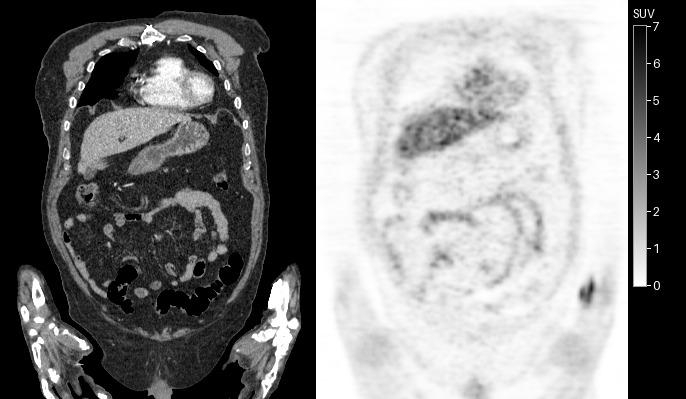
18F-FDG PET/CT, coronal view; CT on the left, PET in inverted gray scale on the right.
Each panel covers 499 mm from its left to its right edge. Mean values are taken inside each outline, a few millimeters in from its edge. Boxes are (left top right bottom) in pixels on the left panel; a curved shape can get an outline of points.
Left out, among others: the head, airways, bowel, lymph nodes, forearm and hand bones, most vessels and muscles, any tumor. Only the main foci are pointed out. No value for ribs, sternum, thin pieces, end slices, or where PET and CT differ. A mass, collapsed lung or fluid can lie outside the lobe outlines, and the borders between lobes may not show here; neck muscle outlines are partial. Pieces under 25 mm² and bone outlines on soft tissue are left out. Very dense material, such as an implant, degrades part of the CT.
The plane lies in the front part of the trunk.
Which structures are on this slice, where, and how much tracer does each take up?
Gallbladder, (83 168 95 179), SUVmean 1.4, below the liver. Liver (77 107 190 173): SUVmean 3.3 away from the focus. Right middle lobe, (77 69 126 104), SUVmean 0.2, well below the liver. The left upper lobe is at outline 188,45 203,54 213,64 217,74 214,74 204,67 194,53 191,52. Right upper lobe (92 49 135 75): SUVmean 0.3, well below the liver. The stomach is at (129 120 208 173), SUVmean 0.9, well below the liver. The myocardium is at (176 69 215 107), SUVmean 1.8, below the liver. The left ventricle is at (190 76 210 99), SUVmean 1.8, below the liver. Right ventricle, (140 57 191 110), SUVmean 2.3, below the liver. The sternum is at (141 25 163 43). Right ribs: (117 39 121 44) and (98 49 109 54) and (87 62 93 71) and (77 81 83 89) and (69 96 75 107) and (65 121 68 129) and (63 148 68 157). Left ribs: (179 34 190 39) and (197 46 204 52) and (214 60 219 68) and (224 79 229 89) and (235 96 240 107) and (243 120 246 127) and (244 144 249 153).
Focal uptake in or next to an elbow, forearm or hand, at (272 285 276 294): peak SUV 6.1 in this picture. A focus of increased uptake lies in the liver, at (125 141 130 143); peak SUV 5.6 in this picture.